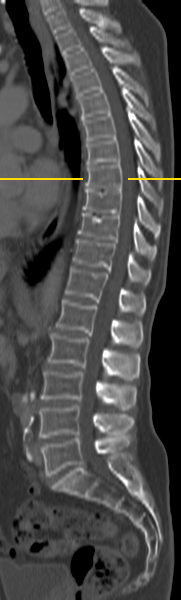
The yellow line on this side view shows where the following axial slice lies.
The line runs through the body of T8.
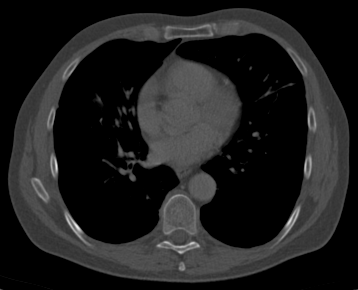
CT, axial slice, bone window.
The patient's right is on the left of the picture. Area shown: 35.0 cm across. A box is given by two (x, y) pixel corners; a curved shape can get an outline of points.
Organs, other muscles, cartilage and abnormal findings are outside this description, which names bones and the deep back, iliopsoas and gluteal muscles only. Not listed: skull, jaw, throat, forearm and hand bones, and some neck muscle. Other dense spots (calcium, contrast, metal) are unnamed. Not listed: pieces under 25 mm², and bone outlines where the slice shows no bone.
Structures:
Part of T7: (179, 261)-(184, 270)
T8 vertebra: (164, 195)-(195, 234) and (156, 241)-(200, 253)
Left 5th rib: (289, 49)-(306, 76)
Left 6th rib: (309, 107)-(315, 133)
Left 7th rib: (304, 155)-(311, 179)
Left 8th rib: (270, 206)-(298, 248)
Right 5th rib: (62, 60)-(78, 80)
Right 6th rib: (47, 107)-(54, 129)
Right 7th rib: (50, 154)-(57, 177)
Right 8th rib: (65, 212)-(90, 245)
Sternum: (164, 24)-(212, 38)
Right scapula: (32, 178)-(48, 200)
Left deep back muscles: (187, 252)-(232, 270)
Right deep back muscles: (128, 251)-(175, 268)